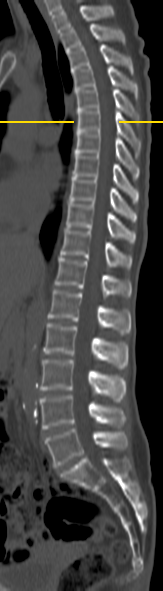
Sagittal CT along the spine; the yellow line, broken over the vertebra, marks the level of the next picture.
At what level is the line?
The line runs through the body of T6.
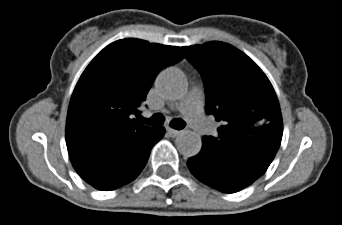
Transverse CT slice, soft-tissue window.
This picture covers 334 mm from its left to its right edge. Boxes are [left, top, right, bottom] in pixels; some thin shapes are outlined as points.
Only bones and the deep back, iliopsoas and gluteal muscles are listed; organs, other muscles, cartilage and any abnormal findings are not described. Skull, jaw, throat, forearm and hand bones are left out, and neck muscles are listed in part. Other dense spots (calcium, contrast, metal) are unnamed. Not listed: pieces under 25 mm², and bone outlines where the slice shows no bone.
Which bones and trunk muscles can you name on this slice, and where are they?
Anatomy:
- T6 vertebra: outline 160,141 168,141 176,151 177,171 170,163 160,163 154,174 163,180 179,174 193,181 194,190 180,182 167,190 148,184 134,191 135,183 154,173 152,151
- Left 3rd rib: [243, 48, 279, 96]
- Left 4th rib: [281, 129, 288, 150]
- Left 5th rib: [265, 160, 277, 179]
- Left 6th rib: [223, 188, 251, 200]
- Right 3rd rib: [69, 34, 122, 94]
- Right 4th rib: [61, 138, 66, 162]
- Right 5th rib: [71, 172, 83, 188]
- Right 6th rib: [92, 191, 114, 199]
- Sternum: [162, 35, 190, 45]
- Left scapula: [265, 137, 311, 189]
- Right scapula: [33, 133, 71, 187]
- Left deep back muscles: [172, 188, 203, 204]
- Right deep back muscles: [131, 186, 162, 202]